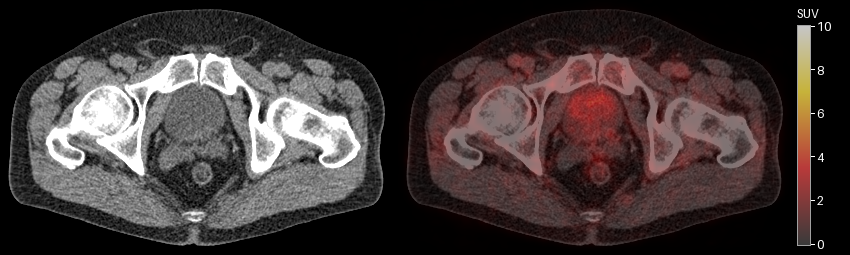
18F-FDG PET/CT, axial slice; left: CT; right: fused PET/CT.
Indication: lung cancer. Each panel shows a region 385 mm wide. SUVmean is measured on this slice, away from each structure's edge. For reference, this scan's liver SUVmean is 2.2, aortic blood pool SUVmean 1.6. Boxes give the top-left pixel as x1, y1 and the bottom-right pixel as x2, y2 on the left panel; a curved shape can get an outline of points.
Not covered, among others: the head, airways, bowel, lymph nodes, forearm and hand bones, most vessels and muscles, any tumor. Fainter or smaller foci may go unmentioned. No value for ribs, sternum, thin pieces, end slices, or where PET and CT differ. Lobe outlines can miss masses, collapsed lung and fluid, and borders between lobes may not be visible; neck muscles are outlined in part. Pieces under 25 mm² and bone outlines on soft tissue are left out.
The slice passes through the pelvis.
On this slice:
- Bladder: x1=167 y1=87 x2=224 y2=131; SUV up to 4.0 here
- Left femoral artery: x1=278 y1=62 x2=289 y2=76
- Right femoral artery: x1=110 y1=54 x2=121 y2=66
- Left femoral vein: x1=262 y1=62 x2=277 y2=76
- Right femoral vein: x1=122 y1=57 x2=137 y2=72
- Left gluteus maximus: x1=215 y1=167 x2=358 y2=224; mean SUV 0.6
- Right gluteus maximus: x1=38 y1=164 x2=171 y2=226; mean SUV 0.6
- Right gluteus medius: x1=31 y1=121 x2=46 y2=146
- Left iliopsoas muscle: x1=290 y1=74 x2=324 y2=107; mean SUV 0.9
- Right iliopsoas muscle: x1=78 y1=62 x2=112 y2=80; mean SUV 0.8
- Left acetabulum, ischium and pubis: outline 207,54 229,59 240,80 257,96 258,121 271,125 283,139 284,146 277,157 261,172 252,169 252,133 248,124 253,107 250,94 241,84 234,93 224,93 201,83 201,62; mean SUV 1.2
- Right pelvic bone: outline 184,54 192,54 197,61 197,80 171,92 155,92 147,99 140,137 141,175 99,144 98,139 129,127 128,124 138,118 138,104 135,97 125,90 125,85 146,81 160,73 173,56; mean SUV 1.2
- Coccyx or lowest sacrum: x1=185 y1=211 x2=203 y2=221
- Left femur: x1=266 y1=96 x2=359 y2=168; mean SUV 0.6
- Right femur: x1=46 y1=85 x2=132 y2=168; mean SUV 0.6